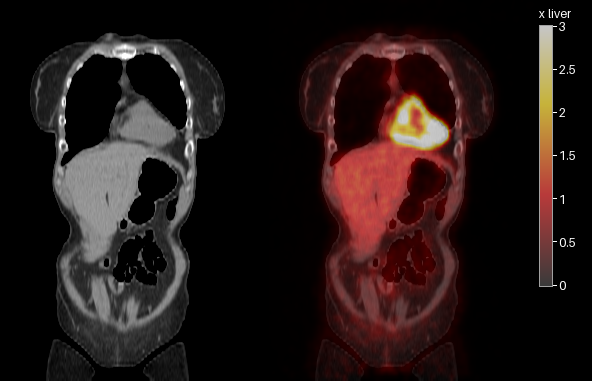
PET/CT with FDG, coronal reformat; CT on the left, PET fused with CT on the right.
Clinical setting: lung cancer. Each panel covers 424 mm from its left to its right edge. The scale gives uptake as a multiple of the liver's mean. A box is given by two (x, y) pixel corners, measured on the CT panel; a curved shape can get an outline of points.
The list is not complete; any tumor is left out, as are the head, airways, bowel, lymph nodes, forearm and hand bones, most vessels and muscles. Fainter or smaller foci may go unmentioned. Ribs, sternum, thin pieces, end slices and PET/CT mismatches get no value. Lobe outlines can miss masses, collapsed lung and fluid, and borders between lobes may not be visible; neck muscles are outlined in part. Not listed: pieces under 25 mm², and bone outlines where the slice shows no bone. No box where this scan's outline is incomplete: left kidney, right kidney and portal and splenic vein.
The plane lies in the front part of the trunk.
Liver, (64, 144)-(154, 261), here 1.0 times the whole liver's mean. The right lower lobe is at outline (75, 144) (80, 144) (82, 149) (78, 149) (77, 152) (72, 152) (70, 158) (67, 158) (66, 161) (62, 161) (65, 153) (69, 152) (69, 147) (74, 147). Right middle lobe (65, 100)-(114, 146): mean uptake 0.1 times the liver's. Left upper lobe, (127, 53)-(185, 127), mean uptake 0.2 times the liver's. The right upper lobe is at (66, 56)-(121, 102), mean uptake 0.2 times the liver's. Stomach (119, 156)-(176, 230): mean uptake 0.3 times the liver's. Myocardium, (159, 122)-(175, 140), peak above 3 times the liver's mean, the top of the scale. The right ventricle is at (121, 100)-(165, 146), mean uptake 2.2 times the liver's. Sternum at (113, 44)-(135, 58). Right ribs at (67, 78)-(70, 86) and (62, 97)-(65, 105) and (59, 116)-(65, 124). Left ribs: (171, 66)-(175, 71) and (180, 81)-(183, 90) and (186, 100)-(189, 108) and (186, 119)-(192, 127) and (185, 141)-(192, 155).